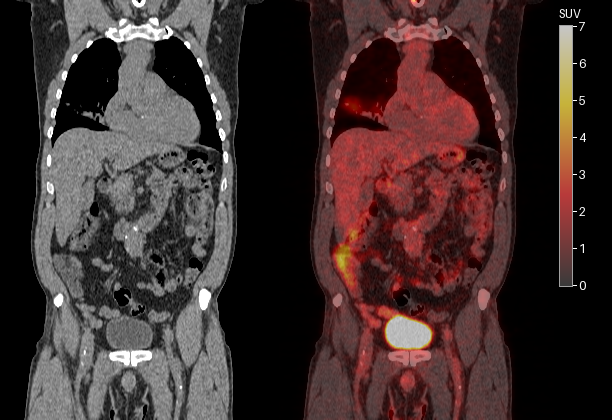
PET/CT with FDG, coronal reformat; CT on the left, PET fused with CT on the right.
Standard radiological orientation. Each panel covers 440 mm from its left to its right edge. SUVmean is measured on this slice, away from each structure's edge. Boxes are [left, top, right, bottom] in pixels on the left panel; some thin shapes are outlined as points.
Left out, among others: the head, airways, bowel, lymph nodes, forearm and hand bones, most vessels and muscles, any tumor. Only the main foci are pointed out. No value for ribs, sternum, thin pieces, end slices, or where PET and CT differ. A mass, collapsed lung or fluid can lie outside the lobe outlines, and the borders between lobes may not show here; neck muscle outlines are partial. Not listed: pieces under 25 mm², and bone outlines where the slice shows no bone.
The plane lies in the front part of the trunk.
| Structure | Location | Uptake |
|---|---|---|
| bladder | [106, 319, 151, 350] | peak above the display maximum of SUV 7 |
| gallbladder | [80, 180, 94, 209] | mean SUV 1.2, below the liver |
| liver | outline 76,127 82,127 88,131 118,133 119,135 126,135 143,141 161,142 162,144 169,144 170,147 147,155 124,170 113,170 112,163 116,158 115,155 107,155 102,158 103,170 101,173 94,177 86,175 81,184 78,220 63,245 60,245 55,230 56,191 51,170 51,154 57,137 65,131 | mean SUV 1.9 |
| lower lobe of the left lung | [215, 146, 221, 151] | - |
| lower lobe of the right lung | outline 60,118 90,120 106,128 104,130 93,130 87,126 71,126 60,132 52,143 56,120 | mean SUV 0.4, well below the liver |
| middle lobe of the right lung | outline 73,92 96,92 97,94 98,92 111,92 111,95 104,106 104,96 98,96 92,101 91,108 85,108 79,95 73,95 72,98 63,96 63,108 69,111 69,114 77,117 60,117 56,119 56,112 60,106 62,94 72,94 | - |
| upper lobe of the left lung | [154, 37, 220, 145] | mean SUV 0.5, well below the liver |
| upper lobe of the right lung | [62, 39, 120, 93] | mean SUV 0.5, well below the liver |
| pancreas | [110, 176, 132, 211] and [149, 169, 164, 181] | mean SUV 1.5, below the liver |
| stomach with its contents | [158, 146, 186, 168] | mean SUV 2.0, similar to the liver |
| heart muscle | outline 166,94 183,97 190,103 197,114 200,130 193,140 168,140 156,134 149,125 149,111 152,105 157,99 | mean SUV 1.9, similar to the liver |
| right atrium | [105, 92, 134, 134] | mean SUV 1.4, below the liver |
| left ventricle | [160, 101, 195, 138] | mean SUV 1.7, similar to the liver |
| right ventricle | outline 146,88 164,88 165,90 165,95 157,98 148,111 148,125 156,135 162,138 147,138 146,136 131,134 135,123 135,114 146,111 151,106 | mean SUV 1.4, below the liver |
| aorta | [119, 49, 148, 102] and [124, 229, 142, 256] | mean SUV 1.6, below the liver |
| left external iliac or femoral artery | [165, 328, 172, 340] | - |
| left femoral artery | [175, 358, 177, 361] | - |
| right external iliac or femoral artery | [79, 328, 90, 363] | - |
| left external iliac or femoral vein | [164, 334, 173, 361] | - |
| right external iliac or femoral vein | [85, 337, 92, 363] | mean SUV 1.4, below the liver |
| portal or splenic vein | [145, 178, 151, 183] and [107, 156, 114, 160] | - |
| pulmonary artery | [145, 73, 163, 87] | mean SUV 1.4, below the liver |
| left iliopsoas muscle | [175, 296, 200, 363] | mean SUV 0.7 |
| right iliopsoas muscle | [61, 309, 78, 353] | mean SUV 0.6 |
| left pubic bone near the pubic tubercle | [131, 351, 151, 365] | mean SUV 1.7 |
| left iliac bone | [199, 289, 209, 308] | mean SUV 1.3 |
| right pubic bone near the pubic tubercle | [109, 351, 128, 365] | mean SUV 1.5 |
| right iliac bone | [54, 294, 61, 306] | - |
| left clavicle | [149, 19, 157, 25] | - |
| right clavicle | [120, 19, 125, 25] | - |
| sternum | [121, 22, 155, 40] | - |
| right ribs | [87, 41, 92, 48] and [72, 54, 76, 63] and [62, 71, 66, 80] and [57, 90, 61, 98] and [51, 109, 55, 117] and [48, 127, 52, 136] and [48, 154, 50, 166] and [46, 182, 53, 192] | - |
| left ribs | [184, 41, 188, 48] and [196, 58, 200, 66] and [204, 75, 209, 83] and [211, 94, 214, 102] and [215, 111, 220, 121] and [219, 129, 224, 140] and [224, 152, 226, 162] and [221, 178, 225, 188] | - |
There is a focus of increased uptake in the right lung field, in or next to the middle lobe of the right lung (SUV up to 3.0 here), at [67, 101, 79, 110].
Further areas of uptake in the abdomen or pelvis: [58, 246, 69, 269]; SUV up to 5.4 here.